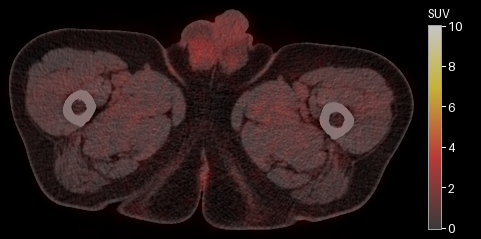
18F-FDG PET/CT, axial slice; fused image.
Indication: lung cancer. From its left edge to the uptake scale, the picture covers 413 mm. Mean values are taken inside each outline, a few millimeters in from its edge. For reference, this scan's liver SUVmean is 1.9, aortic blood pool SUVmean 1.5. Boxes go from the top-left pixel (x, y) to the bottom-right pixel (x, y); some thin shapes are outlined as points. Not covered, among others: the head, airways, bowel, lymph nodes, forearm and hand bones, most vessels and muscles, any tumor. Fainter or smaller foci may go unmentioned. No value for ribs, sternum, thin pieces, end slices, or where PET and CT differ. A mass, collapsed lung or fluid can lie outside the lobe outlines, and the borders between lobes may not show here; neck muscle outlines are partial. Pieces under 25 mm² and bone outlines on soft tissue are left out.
Level of the upper thighs, below the pelvic bones.
Left gluteus maximus, (303, 163) to (344, 199), SUVmean 0.6. Right gluteus maximus (59, 149) to (96, 189): SUVmean 0.6. Left femur (320, 102) to (353, 138): SUVmean 0.6. Right femur, (63, 90) to (95, 126), SUVmean 0.6.